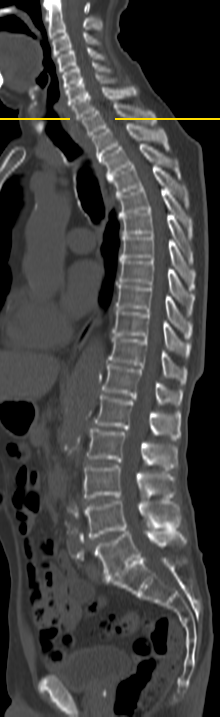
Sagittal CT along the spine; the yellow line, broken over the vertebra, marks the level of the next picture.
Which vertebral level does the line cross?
The line crosses the T1 vertebral body.
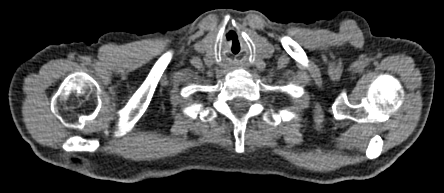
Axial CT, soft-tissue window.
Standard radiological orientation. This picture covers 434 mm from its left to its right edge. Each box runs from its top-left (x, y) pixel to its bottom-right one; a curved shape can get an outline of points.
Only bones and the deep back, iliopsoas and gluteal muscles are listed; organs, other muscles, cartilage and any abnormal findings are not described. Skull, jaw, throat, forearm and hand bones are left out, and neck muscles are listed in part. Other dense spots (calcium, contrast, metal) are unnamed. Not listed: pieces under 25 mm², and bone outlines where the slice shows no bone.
[{"structure": "part of C7", "location": "(226, 70) to (248, 78)"}, {"structure": "T1 vertebra", "location": "outline (237, 78) (253, 82) (259, 97) (256, 100) (241, 95) (228, 98) (224, 101) (231, 114) (241, 119) (249, 108) (262, 107) (258, 114) (251, 115) (245, 122) (244, 141) (239, 152) (235, 151) (234, 124) (214, 106) (225, 82)"}, {"structure": "part of T2", "location": "(263, 111) to (279, 124) and (200, 108) to (215, 120)"}, {"structure": "left 1st rib", "location": "(282, 85) to (302, 97)"}, {"structure": "left 2nd rib", "location": "(276, 110) to (294, 120)"}, {"structure": "right 1st rib", "location": "(182, 85) to (217, 95)"}, {"structure": "right 2nd rib", "location": "(183, 104) to (202, 117)"}, {"structure": "left clavicle", "location": "(280, 36) to (307, 65)"}, {"structure": "right clavicle", "location": "outline (169, 50) (172, 56) (145, 109) (128, 129) (118, 133) (118, 112) (145, 81) (157, 60)"}, {"structure": "left humerus", "location": "(366, 75) to (401, 119)"}, {"structure": "right humerus", "location": "(51, 72) to (101, 129)"}, {"structure": "left scapula", "location": "(333, 95) to (384, 122) and (366, 135) to (382, 158)"}, {"structure": "right scapula", "location": "(64, 136) to (98, 151)"}, {"structure": "left deep back muscles", "location": "(246, 121) to (273, 144)"}, {"structure": "right deep back muscles", "location": "(202, 118) to (230, 141)"}]